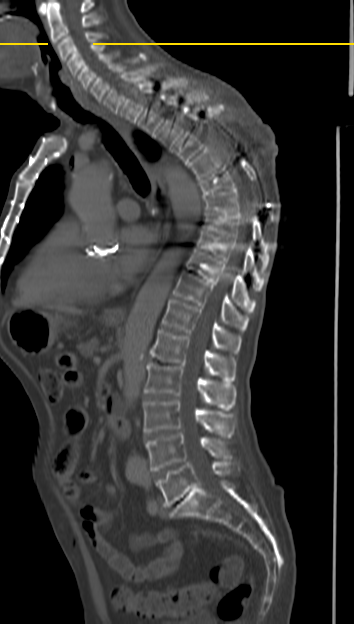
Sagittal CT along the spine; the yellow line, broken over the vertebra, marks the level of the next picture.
The line crosses the C3 vertebral body.
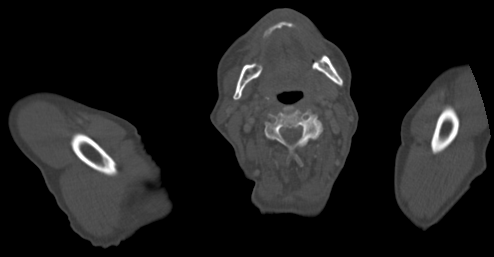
Axial CT, bone window.
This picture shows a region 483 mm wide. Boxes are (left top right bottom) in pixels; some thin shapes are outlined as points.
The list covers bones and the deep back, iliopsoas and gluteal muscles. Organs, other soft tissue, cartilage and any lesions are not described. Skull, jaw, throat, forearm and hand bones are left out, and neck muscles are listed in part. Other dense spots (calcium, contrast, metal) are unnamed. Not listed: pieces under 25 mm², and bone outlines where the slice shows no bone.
On this slice:
C3 vertebra: (265 110 322 149)
Part of C4: (290 150 301 165)
Left humerus: (431 106 458 154)
Right humerus: (70 132 117 177)